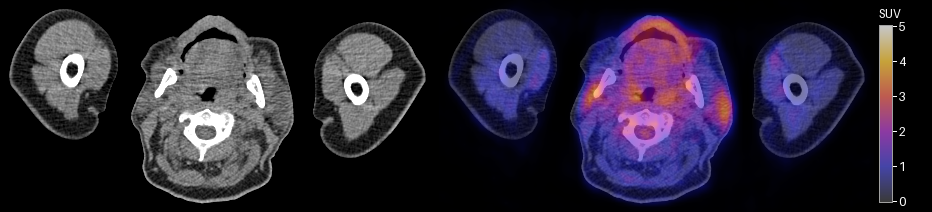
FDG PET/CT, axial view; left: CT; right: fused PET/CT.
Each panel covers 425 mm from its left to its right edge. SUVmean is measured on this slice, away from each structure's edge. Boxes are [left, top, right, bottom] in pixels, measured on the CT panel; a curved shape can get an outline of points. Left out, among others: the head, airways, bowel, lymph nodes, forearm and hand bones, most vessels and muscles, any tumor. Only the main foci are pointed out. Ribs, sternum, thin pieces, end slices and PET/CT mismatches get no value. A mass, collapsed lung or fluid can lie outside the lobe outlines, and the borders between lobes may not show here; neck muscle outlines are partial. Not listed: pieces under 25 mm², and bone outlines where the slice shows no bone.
Level of the upper cervical spine.
Left humerus [344, 73, 368, 104]: mean SUV 0.5. Right humerus, [60, 53, 83, 87], mean SUV 0.6. Cervical vertebra [179, 110, 232, 160]: mean SUV 2.0.